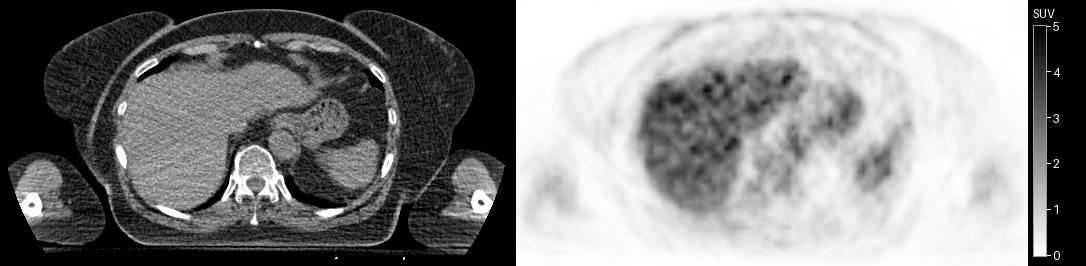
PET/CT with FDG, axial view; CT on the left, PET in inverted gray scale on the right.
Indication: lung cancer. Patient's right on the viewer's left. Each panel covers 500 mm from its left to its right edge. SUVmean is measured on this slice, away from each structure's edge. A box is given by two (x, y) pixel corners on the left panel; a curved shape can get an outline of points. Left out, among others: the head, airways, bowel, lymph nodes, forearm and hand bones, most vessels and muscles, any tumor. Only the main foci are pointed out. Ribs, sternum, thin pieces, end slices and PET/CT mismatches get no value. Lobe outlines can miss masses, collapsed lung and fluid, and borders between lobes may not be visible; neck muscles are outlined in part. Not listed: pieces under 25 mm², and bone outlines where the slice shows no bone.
Level of the lung bases and upper abdomen.
[{"structure": "liver", "location": "(121, 63)-(313, 208)", "uptake": "SUVmean 3.0"}, {"structure": "left lower lobe", "location": "outline (289, 176) (306, 197) (330, 201) (333, 205) (318, 206) (308, 200) (298, 199) (286, 185) (286, 178)"}, {"structure": "right lower lobe", "location": "(203, 181)-(227, 206)"}, {"structure": "right middle lobe", "location": "(140, 58)-(170, 79)"}, {"structure": "left upper lobe", "location": "(366, 72)-(382, 89)"}, {"structure": "spleen", "location": "(317, 141)-(376, 188)", "uptake": "SUVmean 2.1"}, {"structure": "stomach", "location": "(292, 98)-(348, 145)", "uptake": "SUVmean 2.5"}, {"structure": "aorta", "location": "(269, 130)-(299, 160)", "uptake": "SUVmean 2.5"}, {"structure": "inferior vena cava", "location": "(226, 121)-(245, 132)"}, {"structure": "left deep back muscles", "location": "(261, 203)-(308, 226)", "uptake": "SUVmean 0.5"}, {"structure": "right deep back muscles", "location": "(201, 201)-(250, 228)", "uptake": "SUVmean 1.0"}, {"structure": "left humerus", "location": "(471, 190)-(492, 213)", "uptake": "SUVmean 0.5"}, {"structure": "right humerus", "location": "(20, 192)-(41, 216)", "uptake": "SUVmean 0.6"}, {"structure": "vertebrae (parts of two levels)", "location": "(234, 146)-(277, 202) and (251, 215)-(257, 225)", "uptake": "SUVmean 1.8"}, {"structure": "right ribs", "location": "(135, 60)-(157, 75) and (118, 103)-(125, 114) and (117, 147)-(125, 168) and (222, 176)-(236, 200) and (160, 206)-(190, 217)"}, {"structure": "left ribs", "location": "(371, 67)-(385, 82) and (389, 109)-(394, 123) and (381, 155)-(391, 177) and (276, 175)-(290, 199) and (315, 209)-(342, 216)"}]